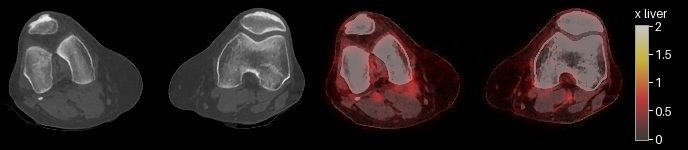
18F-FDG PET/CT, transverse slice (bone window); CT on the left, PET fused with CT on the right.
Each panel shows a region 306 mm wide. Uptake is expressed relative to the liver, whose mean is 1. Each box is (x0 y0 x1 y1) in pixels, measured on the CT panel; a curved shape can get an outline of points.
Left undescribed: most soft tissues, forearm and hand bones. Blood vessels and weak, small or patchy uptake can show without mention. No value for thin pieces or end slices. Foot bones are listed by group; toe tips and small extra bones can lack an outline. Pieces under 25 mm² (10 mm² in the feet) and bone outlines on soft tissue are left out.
Knee region.
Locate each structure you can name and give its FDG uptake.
| Structure | Location | Uptake |
|---|---|---|
| left femur | (216 32 289 89) | mean uptake 0.1 times the liver's |
| right femur | (57 34 94 83) and (23 46 53 93) | mean uptake 0.1 times the liver's |
| left patella | (241 11 285 34) | mean uptake 0.1 times the liver's |
| right patella | (29 14 56 33) | mean uptake 0.1 times the liver's |